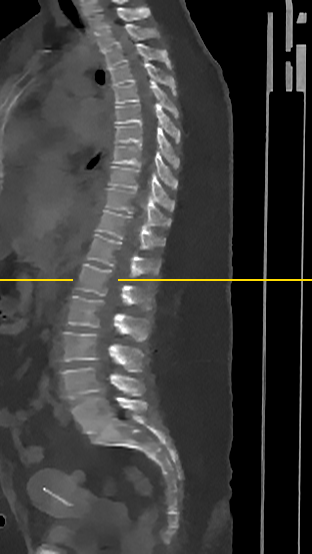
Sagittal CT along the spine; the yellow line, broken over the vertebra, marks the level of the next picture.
The slice is at L1.
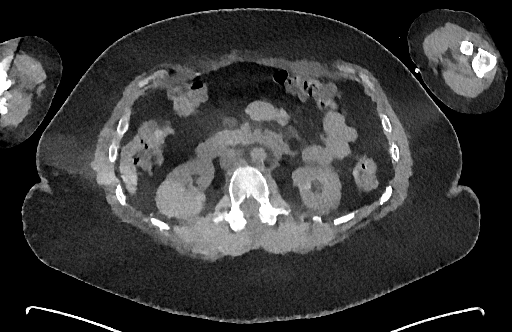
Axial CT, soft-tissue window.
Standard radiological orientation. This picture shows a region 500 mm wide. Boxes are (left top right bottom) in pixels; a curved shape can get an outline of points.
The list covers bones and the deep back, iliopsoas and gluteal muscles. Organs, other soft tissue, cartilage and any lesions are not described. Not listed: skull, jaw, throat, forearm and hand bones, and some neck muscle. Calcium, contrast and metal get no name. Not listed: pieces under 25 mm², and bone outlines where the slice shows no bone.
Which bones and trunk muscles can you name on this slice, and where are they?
Anatomy:
Part of T12: (239 219 244 226)
L1 vertebra: outline 244,167 258,170 266,183 269,203 275,209 289,212 279,214 272,225 259,212 261,203 252,195 242,198 237,206 241,212 237,228 232,229 226,220 213,223 215,216 228,213 232,208 230,179 235,170
Left 8th rib: (381 114 390 130)
Left 9th rib: (391 145 397 160)
Left 10th rib: (380 185 391 203)
Left 11th rib: (334 213 354 223)
Left 12th rib: (314 216 320 221)
Right 8th rib: (117 119 126 133)
Right 9th rib: (109 144 116 160)
Right 10th rib: (115 184 123 204)
Right 11th rib: (151 217 168 229)
Right humerus: (0 101 5 111)
Left deep back muscles: (261 216 325 250)
Right deep back muscles: (181 225 250 255)
Left psoas: (272 185 277 198)
Right psoas: (220 194 228 207)